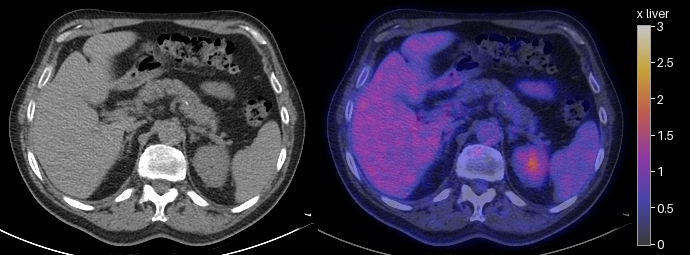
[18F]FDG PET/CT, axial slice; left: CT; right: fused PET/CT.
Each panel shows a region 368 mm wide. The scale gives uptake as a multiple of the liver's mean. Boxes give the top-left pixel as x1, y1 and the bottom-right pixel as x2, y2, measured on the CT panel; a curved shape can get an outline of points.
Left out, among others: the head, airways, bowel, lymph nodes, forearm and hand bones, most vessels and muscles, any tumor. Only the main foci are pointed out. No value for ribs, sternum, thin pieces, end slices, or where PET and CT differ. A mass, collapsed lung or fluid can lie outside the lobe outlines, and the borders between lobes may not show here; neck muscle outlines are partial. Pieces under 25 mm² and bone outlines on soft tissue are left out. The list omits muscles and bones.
The slice passes through the abdomen.
| Structure | Location | Uptake |
|---|---|---|
| left adrenal gland | x1=189 y1=130 x2=198 y2=142 | - |
| right adrenal gland | x1=121 y1=132 x2=134 y2=154 | - |
| left kidney | x1=193 y1=146 x2=228 y2=187 | mean uptake 1.2 times the liver's |
| liver | x1=33 y1=32 x2=135 y2=197 | mean uptake on this slice 1.0 times the whole liver's mean |
| pancreas | x1=139 y1=78 x2=216 y2=129 and x1=218 y1=137 x2=230 y2=143 | mean uptake 0.5 times the liver's |
| spleen | x1=231 y1=121 x2=280 y2=202 | mean uptake 0.8 times the liver's |
| stomach | x1=117 y1=57 x2=164 y2=88 | mean uptake 0.6 times the liver's |
| aorta | x1=158 y1=121 x2=181 y2=143 | mean uptake 0.8 times the liver's |
| inferior vena cava | x1=124 y1=120 x2=142 y2=131 | - |
| portal and splenic vein | x1=108 y1=109 x2=125 y2=119 and x1=194 y1=126 x2=219 y2=141 | - |